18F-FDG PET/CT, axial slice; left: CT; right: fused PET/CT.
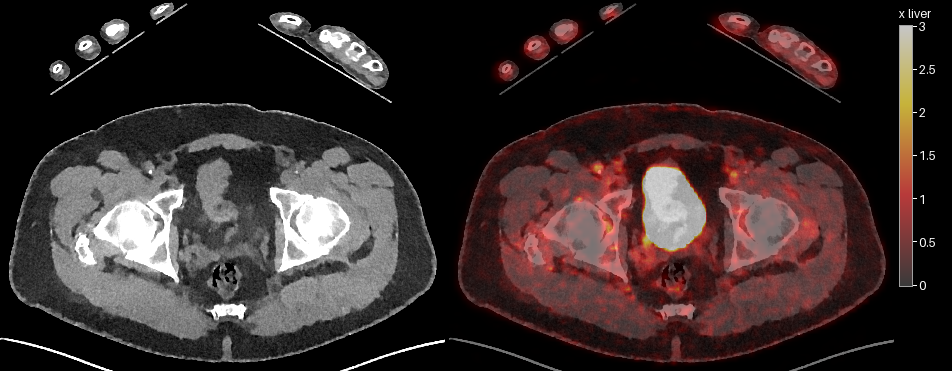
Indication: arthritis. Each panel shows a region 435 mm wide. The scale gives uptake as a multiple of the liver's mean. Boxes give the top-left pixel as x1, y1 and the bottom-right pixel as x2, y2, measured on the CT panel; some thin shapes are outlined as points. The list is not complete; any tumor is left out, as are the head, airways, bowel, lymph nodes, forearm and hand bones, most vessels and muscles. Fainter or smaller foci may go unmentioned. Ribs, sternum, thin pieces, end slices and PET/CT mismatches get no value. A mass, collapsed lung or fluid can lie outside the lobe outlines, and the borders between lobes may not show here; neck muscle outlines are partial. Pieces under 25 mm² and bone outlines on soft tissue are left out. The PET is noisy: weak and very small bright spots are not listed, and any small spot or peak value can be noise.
The slice passes through the pelvis.
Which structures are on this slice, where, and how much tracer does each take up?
[{"structure": "bladder", "location": "x1=197 y1=161 x2=242 y2=230", "uptake": "peak above the display maximum of 3 x liver"}, {"structure": "left femoral artery", "location": "x1=294 y1=161 x2=304 y2=173"}, {"structure": "right femoral artery", "location": "x1=145 y1=161 x2=154 y2=173"}, {"structure": "left femoral vein", "location": "x1=280 y1=169 x2=293 y2=184"}, {"structure": "right femoral vein", "location": "x1=154 y1=169 x2=167 y2=182"}, {"structure": "left gluteus maximus", "location": "x1=251 y1=258 x2=391 y2=333", "uptake": "about 0.3 x liver"}, {"structure": "right gluteus maximus", "location": "x1=62 y1=261 x2=204 y2=336", "uptake": "about 0.3 x liver"}, {"structure": "left gluteus medius", "location": "x1=351 y1=212 x2=388 y2=267", "uptake": "about 0.5 x liver"}, {"structure": "right gluteus medius", "location": "x1=54 y1=211 x2=77 y2=250", "uptake": "about 0.5 x liver"}, {"structure": "left gluteus minimus", "location": "outline 360,203 365,218 364,237 348,253 343,254 343,248 356,230"}, {"structure": "left iliopsoas muscle", "location": "x1=291 y1=161 x2=335 y2=193", "uptake": "about 0.5 x liver"}, {"structure": "right iliopsoas muscle", "location": "x1=117 y1=165 x2=148 y2=191", "uptake": "about 0.4 x liver"}, {"structure": "left pelvic bone around the acetabulum", "location": "outline 270,185 308,197 305,206 292,213 291,226 328,248 328,253 278,273 284,253 284,225 281,211 270,199", "uptake": "about 0.5 x liver"}, {"structure": "right pelvic bone around the acetabulum", "location": "outline 180,187 183,187 182,203 172,211 168,231 169,261 176,273 176,279 172,279 159,270 126,258 126,254 148,242 163,224 160,214 150,210 147,202 158,194", "uptake": "about 0.6 x liver"}, {"structure": "coccyx or lowest sacrum", "location": "x1=207 y1=305 x2=246 y2=319"}, {"structure": "left femur", "location": "x1=296 y1=196 x2=351 y2=247", "uptake": "about 0.2 x liver"}, {"structure": "right femur", "location": "x1=74 y1=200 x2=156 y2=265", "uptake": "about 0.3 x liver"}]
Increased uptake in or close to the bladder lies at x1=193 y1=167 x2=256 y2=250; peak above the display maximum of 3 x liver. The bladder's area of uptake on PET is larger than its outline on the CT.